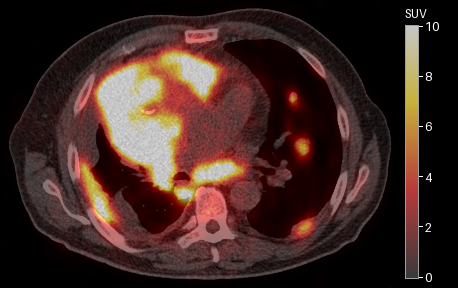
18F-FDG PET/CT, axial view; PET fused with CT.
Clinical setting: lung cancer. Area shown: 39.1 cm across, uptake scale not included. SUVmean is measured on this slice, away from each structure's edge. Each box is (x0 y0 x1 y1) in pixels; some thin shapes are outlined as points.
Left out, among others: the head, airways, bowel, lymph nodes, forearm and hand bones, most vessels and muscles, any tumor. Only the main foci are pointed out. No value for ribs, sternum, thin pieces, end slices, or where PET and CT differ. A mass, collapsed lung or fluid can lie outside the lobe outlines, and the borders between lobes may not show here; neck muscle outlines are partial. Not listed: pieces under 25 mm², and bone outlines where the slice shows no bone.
Thoracic level.
[{"structure": "left lower lobe", "location": "(248 144 341 237)", "uptake": "SUVmean about 0.7"}, {"structure": "left upper lobe", "location": "(225 40 340 165)", "uptake": "SUVmean about 0.5"}, {"structure": "aorta", "location": "(181 101 215 134) and (230 181 260 209)", "uptake": "SUVmean about 1.6"}, {"structure": "pulmonary artery", "location": "(182 86 250 160) and (281 172 287 179)", "uptake": "SUVmean about 1.5"}, {"structure": "left deep back muscles", "location": "(219 243 264 262)", "uptake": "SUVmean about 0.9"}, {"structure": "right deep back muscles", "location": "(164 243 209 263)", "uptake": "SUVmean about 0.9"}, {"structure": "left scapula", "location": "(346 166 368 202)"}, {"structure": "right scapula", "location": "outline 46,180 51,181 57,187 64,205 70,212 86,217 89,222 83,223 69,215 60,200 44,189 43,184"}, {"structure": "sternum", "location": "(184 28 218 43)"}, {"structure": "vertebrae (parts of two levels)", "location": "(179 187 236 246) and (211 247 218 260)", "uptake": "SUVmean about 3.2"}, {"structure": "right ribs", "location": "(111 46 130 59) and (74 75 93 115) and (68 146 78 182) and outline 90,210 123,237 128,247 141,251 125,251 107,239 91,220 and (185 217 195 228)"}, {"structure": "left ribs", "location": "(299 49 324 77) and (338 107 347 139) and (331 173 346 214)"}]
An area of increased uptake lies in the chest, right of the midline, next to the aorta and the spine, covering (88 46 248 211); peak over SUV 10, where the scale ends. Increased uptake in the chest, right of the midline, next to a right rib covers (79 157 120 229) (peak over SUV 10, where the scale ends). Focal uptake in the left lung field, in or next to the left upper lobe, at (293 135 311 160): peak SUV 6.7 in this picture. A focus of increased uptake lies in the chest, left of the midline, next to the left lower lobe, at (293 215 314 238); peak SUV 6.4 in this picture. Focal uptake in the left lung field, in or next to the left upper lobe, at (287 91 299 108): peak SUV 6.3 in this picture.